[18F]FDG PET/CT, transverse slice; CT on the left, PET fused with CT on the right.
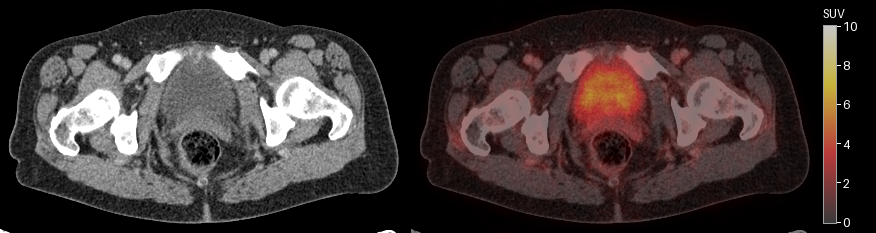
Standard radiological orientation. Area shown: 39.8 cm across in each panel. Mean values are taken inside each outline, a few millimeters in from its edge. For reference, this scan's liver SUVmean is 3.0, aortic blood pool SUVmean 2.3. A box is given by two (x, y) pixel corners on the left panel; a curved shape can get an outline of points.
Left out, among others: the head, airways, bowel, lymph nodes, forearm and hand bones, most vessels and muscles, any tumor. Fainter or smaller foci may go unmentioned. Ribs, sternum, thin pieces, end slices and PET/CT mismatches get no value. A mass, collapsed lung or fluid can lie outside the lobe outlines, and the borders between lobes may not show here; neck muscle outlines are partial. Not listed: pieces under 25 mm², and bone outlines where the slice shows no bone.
The slice passes through the pelvis.
Urinary bladder, (163, 59)-(233, 115), peak SUV 6.2 in this picture. The left femoral artery is at (270, 48)-(276, 56). The right femoral artery is at (113, 54)-(121, 63). Left femoral vein: (259, 50)-(270, 63). Right femoral vein: (120, 59)-(130, 67). Left gluteus maximus outline (356, 133) (363, 140) (361, 149) (336, 169) (293, 181) (256, 198) (228, 201) (223, 196) (223, 187) (234, 177) (293, 151) (332, 144): SUVmean 0.6. Right gluteus maximus, (54, 156)-(187, 203), SUVmean 0.6. Left iliopsoas, (276, 50)-(321, 83), SUVmean 0.7. The right iliopsoas is at (82, 62)-(115, 86), SUVmean 0.7. Left acetabulum and ischium (260, 99)-(293, 146): SUVmean 0.9. Left pubic bone (205, 50)-(253, 79): SUVmean 1.3. Right acetabulum and ischium, (111, 111)-(136, 153), SUVmean 0.9. Right pubic bone, (147, 50)-(187, 81), SUVmean 1.1. Left femur, (276, 77)-(352, 139), SUVmean 0.8. The right femur is at (49, 89)-(119, 155), SUVmean 0.8.
Increased uptake in or close to the urinary bladder lies at (170, 73)-(222, 109); peak SUV 6.2 in this picture.